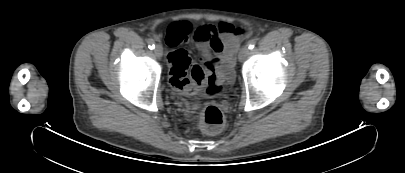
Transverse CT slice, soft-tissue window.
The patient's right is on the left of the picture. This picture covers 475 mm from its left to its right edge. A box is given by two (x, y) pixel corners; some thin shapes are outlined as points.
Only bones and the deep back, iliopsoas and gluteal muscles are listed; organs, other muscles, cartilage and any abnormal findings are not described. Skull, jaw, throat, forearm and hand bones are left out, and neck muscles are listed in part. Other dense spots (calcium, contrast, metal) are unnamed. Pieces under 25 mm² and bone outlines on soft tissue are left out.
Pelvis.
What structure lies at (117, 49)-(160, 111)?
Right ilium and acetabulum.
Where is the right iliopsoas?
At (119, 31)-(149, 55).
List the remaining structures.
Left ilium and acetabulum: (243, 53)-(285, 110)
Left gluteus minimus: (284, 44)-(307, 95)
Right gluteus medius: (74, 40)-(98, 94)
Left gluteus maximus: outline (317, 95) (319, 99) (310, 119) (300, 128) (239, 148) (229, 146) (238, 133) (257, 121) (288, 105)
Left iliopsoas: (255, 31)-(285, 53)
Right femur: (126, 72)-(135, 79)
Left gluteus medius: (298, 46)-(325, 99)
Right gluteus maximus: outline (86, 94) (115, 104) (151, 123) (180, 149) (165, 149) (95, 124) (84, 101)
Coccyx or lowest sacrum: (187, 141)-(216, 150)
Right gluteus minimus: outline (103, 49) (105, 49) (105, 62) (110, 77) (120, 96) (111, 91) (98, 74) (96, 60)
Left femur: (263, 67)-(280, 83)